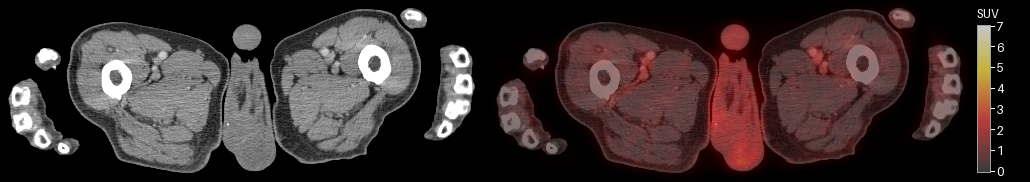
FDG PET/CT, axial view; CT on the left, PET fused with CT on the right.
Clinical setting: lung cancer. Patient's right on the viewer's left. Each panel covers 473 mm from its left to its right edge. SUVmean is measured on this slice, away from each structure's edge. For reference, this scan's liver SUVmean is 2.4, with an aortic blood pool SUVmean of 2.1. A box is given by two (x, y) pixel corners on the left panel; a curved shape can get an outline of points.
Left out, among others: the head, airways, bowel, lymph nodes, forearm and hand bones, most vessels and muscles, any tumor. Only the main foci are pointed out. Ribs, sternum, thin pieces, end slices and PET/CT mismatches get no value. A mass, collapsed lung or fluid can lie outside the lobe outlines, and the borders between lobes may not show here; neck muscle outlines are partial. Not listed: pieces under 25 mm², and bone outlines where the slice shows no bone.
Level of the upper thighs, below the pelvic bones.
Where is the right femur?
At (101, 60)-(131, 98).
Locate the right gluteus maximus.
At (122, 119)-(189, 159).
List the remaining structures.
Left femur: (358, 44)-(390, 83)